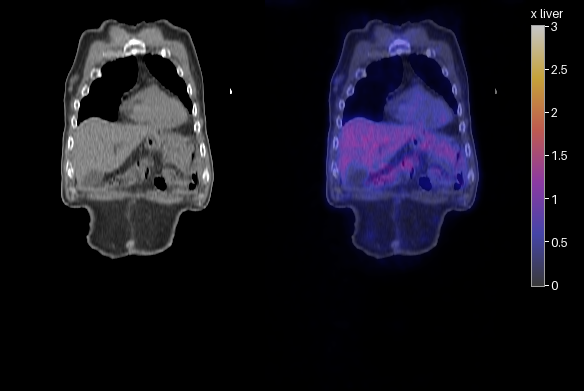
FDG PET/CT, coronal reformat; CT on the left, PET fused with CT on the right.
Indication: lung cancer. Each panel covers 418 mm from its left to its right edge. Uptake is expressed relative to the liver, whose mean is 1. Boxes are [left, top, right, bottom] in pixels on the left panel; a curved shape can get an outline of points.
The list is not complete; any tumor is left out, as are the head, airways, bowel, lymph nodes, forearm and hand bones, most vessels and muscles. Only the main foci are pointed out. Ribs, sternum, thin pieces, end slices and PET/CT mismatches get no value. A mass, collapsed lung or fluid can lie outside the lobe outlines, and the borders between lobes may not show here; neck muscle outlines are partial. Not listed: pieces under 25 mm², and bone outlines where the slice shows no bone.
The plane lies in the front part of the trunk.
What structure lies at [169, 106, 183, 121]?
Left ventricle.
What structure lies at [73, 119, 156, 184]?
Liver, mean uptake on this slice 0.9 times the whole liver's mean.
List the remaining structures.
Right ventricle: [128, 84, 171, 127]; mean uptake 0.6 times the liver's
Right ribs: [91, 69, 99, 77] and [82, 88, 88, 96] and [74, 100, 78, 108] and [72, 119, 76, 127] and [68, 138, 72, 149] and [67, 163, 72, 174]
Myocardium: [161, 97, 187, 124]
Left ribs: [163, 50, 169, 55] and [177, 69, 182, 77] and [187, 88, 191, 93] and [193, 106, 195, 115] and [194, 122, 199, 130] and [200, 144, 204, 155] and [204, 169, 208, 180]
Sternum: [124, 38, 144, 55]
Stomach: [147, 128, 184, 152]; mean uptake 0.8 times the liver's
Gallbladder: [81, 172, 102, 187]; mean uptake 0.4 times the liver's
Right upper lobe: [92, 59, 137, 90]; mean uptake 0.2 times the liver's
Left upper lobe: outline 147,56 160,56 165,63 171,63 176,72 176,77 183,81 187,99 190,100 190,108 185,105 174,90 165,87 165,84 161,83 155,74 152,74 145,62; mean uptake 0.2 times the liver's
Right middle lobe: [79, 88, 122, 121]; mean uptake 0.2 times the liver's